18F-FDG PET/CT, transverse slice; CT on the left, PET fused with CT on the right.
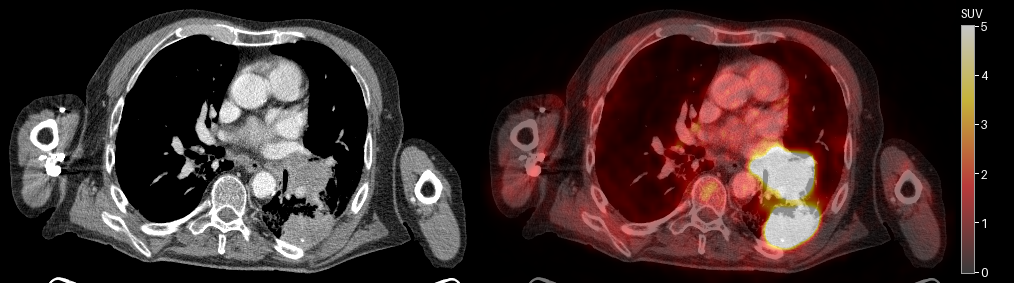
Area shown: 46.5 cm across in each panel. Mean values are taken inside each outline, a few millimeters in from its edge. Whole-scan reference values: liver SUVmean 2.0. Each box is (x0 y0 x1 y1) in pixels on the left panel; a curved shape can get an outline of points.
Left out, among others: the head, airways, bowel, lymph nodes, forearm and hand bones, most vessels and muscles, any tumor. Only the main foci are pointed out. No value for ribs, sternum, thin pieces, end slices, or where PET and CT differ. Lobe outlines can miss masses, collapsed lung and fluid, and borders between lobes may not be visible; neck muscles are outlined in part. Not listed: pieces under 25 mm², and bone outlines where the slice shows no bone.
The slice passes through the chest.
| Structure | Location | Uptake |
|---|---|---|
| left lower lobe | (263 197 279 210) and (331 184 344 196) and (327 198 335 205) | - |
| right lower lobe | (115 83 214 222) and (218 160 231 170) | SUVmean 0.7, well below the liver |
| right middle lobe | (164 75 223 127) | SUVmean 0.7, well below the liver |
| left upper lobe | (272 41 367 194) | SUVmean 0.7, well below the liver |
| right upper lobe | (134 35 237 91) | SUVmean 0.4, well below the liver |
| left atrium | (251 121 293 147) | - |
| aorta | (231 74 267 108) and (252 172 276 197) | SUVmean 1.6, below the liver |
| junction of the right ventricular outflow tract and the main pulmonary artery | (271 61 300 99) | SUVmean 1.7, similar to the liver |
| left deep back muscles | (228 235 267 256) | SUVmean 0.6 |
| right deep back muscles | (180 229 216 251) | SUVmean 0.8 |
| left humerus | (414 170 441 203) | SUVmean 0.4 |
| right humerus | (30 119 58 151) | SUVmean 0.4 |
| right scapula | outline 104,212 121,218 129,232 147,248 149,254 143,253 124,231 107,224 102,216 | - |
| sternum | (232 30 278 45) | - |
| vertebrae (parts of two levels) | (189 175 248 239) and (218 235 225 253) | SUVmean 1.9 |
| right ribs | (129 39 171 87) and (111 99 123 133) and (106 147 114 171) and (112 187 126 211) and outline 207,199 207,208 181,222 169,233 157,234 143,229 147,224 179,220 | - |
| left ribs | (352 68 369 105) and (364 135 371 168) and (351 185 366 212) and (275 240 301 257) | - |
An area of increased uptake lies in the chest, left of the midline, next to the left upper lobe, covering (268 145 340 249); peak above SUV 5, the top of the scale.